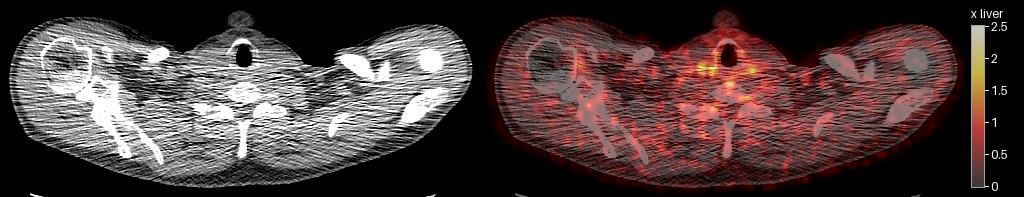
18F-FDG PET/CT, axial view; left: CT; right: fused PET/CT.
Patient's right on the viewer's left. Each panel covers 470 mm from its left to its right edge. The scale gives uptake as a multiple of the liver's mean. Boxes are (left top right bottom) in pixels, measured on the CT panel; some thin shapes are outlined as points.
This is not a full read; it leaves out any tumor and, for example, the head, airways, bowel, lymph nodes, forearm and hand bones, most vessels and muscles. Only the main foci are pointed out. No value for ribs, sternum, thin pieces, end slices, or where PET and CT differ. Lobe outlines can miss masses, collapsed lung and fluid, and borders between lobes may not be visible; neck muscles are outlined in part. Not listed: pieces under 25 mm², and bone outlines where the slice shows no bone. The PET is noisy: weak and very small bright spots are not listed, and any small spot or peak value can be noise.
Lower neck and top of the chest.
Left deep back muscles (252 119 280 153): mean uptake 0.5 times the liver's. Right deep back muscles, (206 122 236 155), mean uptake 0.5 times the liver's. The left clavicle is at (339 54 376 79), mean uptake 0.3 times the liver's. The right clavicle is at (147 48 168 62). Left humerus, (414 46 445 79), mean uptake 0.1 times the liver's. Right humerus (40 37 92 93): mean uptake 0.1 times the liver's. Left scapula (398 77 446 126) and (374 58 409 83): mean uptake 0.3 times the liver's. The right scapula is at (75 75 132 157) and (140 134 162 162) and (102 47 112 61), mean uptake 0.4 times the liver's. Vertebrae (parts of two levels) (226 82 274 102) and (254 103 285 116) and (201 105 233 118) and (238 120 248 156): mean uptake 0.7 times the liver's. The right rib is at (194 104 202 110).
There is a focus of increased uptake in the lower neck, right of the midline (peak uptake 2.1 times the liver's mean), at (224 66 231 74).